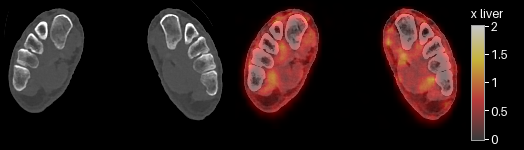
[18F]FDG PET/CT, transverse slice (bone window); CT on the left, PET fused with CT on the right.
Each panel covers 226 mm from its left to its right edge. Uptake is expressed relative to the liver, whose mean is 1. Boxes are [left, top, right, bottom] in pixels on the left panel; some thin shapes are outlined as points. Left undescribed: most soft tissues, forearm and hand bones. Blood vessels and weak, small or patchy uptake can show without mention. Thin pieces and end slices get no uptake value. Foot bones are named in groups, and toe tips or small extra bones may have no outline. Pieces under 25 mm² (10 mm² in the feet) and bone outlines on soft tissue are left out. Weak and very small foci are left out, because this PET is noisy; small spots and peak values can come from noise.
The slice passes through the ankles or feet.
Outlined structures:
- Left metatarsals: [161, 12, 218, 96]; about 0.2 x liver
- Right metatarsals: [13, 14, 72, 91]; about 0.3 x liver